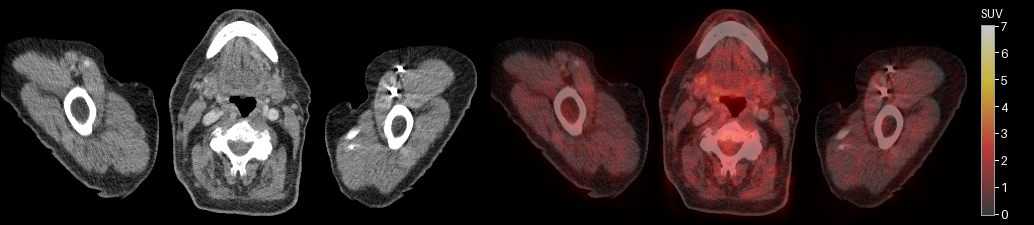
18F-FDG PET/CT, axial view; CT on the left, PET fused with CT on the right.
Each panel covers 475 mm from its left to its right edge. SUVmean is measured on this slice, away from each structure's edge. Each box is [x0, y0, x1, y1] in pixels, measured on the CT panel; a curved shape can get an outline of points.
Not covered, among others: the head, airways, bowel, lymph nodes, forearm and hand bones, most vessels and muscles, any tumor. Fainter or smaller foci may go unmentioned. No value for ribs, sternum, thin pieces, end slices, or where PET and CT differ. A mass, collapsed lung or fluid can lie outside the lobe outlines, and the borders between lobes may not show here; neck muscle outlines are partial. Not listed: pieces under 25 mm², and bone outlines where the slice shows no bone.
Level of the middle cervical spine.
Left humerus [384, 103, 412, 149]: SUVmean about 0.9. Right humerus [64, 87, 95, 135]: SUVmean about 1.2. The cervical vertebra is at [211, 121, 271, 174], SUVmean about 2.5.